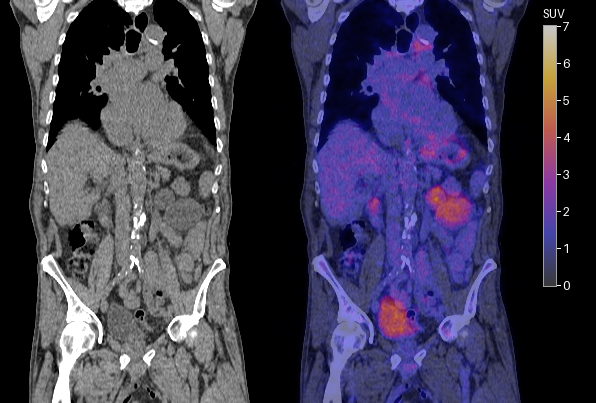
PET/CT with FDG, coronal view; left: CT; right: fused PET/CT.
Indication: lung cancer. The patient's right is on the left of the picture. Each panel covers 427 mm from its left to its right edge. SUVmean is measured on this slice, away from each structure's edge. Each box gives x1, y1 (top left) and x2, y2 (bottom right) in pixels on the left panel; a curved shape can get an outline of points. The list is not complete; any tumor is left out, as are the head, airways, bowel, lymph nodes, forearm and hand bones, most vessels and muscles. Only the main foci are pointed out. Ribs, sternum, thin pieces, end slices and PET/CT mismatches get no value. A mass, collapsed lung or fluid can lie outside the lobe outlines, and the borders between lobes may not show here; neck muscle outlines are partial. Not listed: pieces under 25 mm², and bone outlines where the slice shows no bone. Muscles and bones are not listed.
The plane lies in the middle of the trunk.
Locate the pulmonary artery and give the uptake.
At x1=106 y1=60 x2=144 y2=80 and x1=147 y1=51 x2=160 y2=66; mean SUV 1.6, similar to the liver.
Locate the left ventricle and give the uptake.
At x1=142 y1=105 x2=176 y2=136; mean SUV 1.6, similar to the liver.
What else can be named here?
Spleen: x1=199 y1=171 x2=212 y2=196; mean SUV 1.5, below the liver
Lower lobe of the left lung: x1=208 y1=139 x2=215 y2=145
Aorta: x1=130 y1=152 x2=146 y2=215 and x1=145 y1=28 x2=164 y2=40 and x1=131 y1=227 x2=140 y2=254; mean SUV 1.6, similar to the liver
Right atrium: x1=102 y1=105 x2=133 y2=134; mean SUV 1.5, below the liver
Liver: x1=46 y1=137 x2=113 y2=224 and x1=121 y1=157 x2=124 y2=162; mean SUV 1.8
Right iliac artery: outline 130,255 134,257 132,267 117,282 111,285 107,295 102,299 102,292 117,275; mean SUV 1.4, below the liver
Lower lobe of the right lung: outline 72,109 99,109 99,119 97,117 88,119 78,113 64,117 56,124 50,147 46,149 51,120 62,112 71,111
Left atrium: x1=112 y1=82 x2=163 y2=121; mean SUV 1.5, below the liver
Stomach with its contents: x1=150 y1=144 x2=199 y2=170; mean SUV 1.9, similar to the liver
Heart muscle: outline 166,101 176,101 180,105 185,120 185,128 182,134 174,140 156,145 142,138 140,129 141,127 153,137 165,137 174,130 177,123 175,111 165,104; mean SUV 1.5, below the liver
Gallbladder: x1=75 y1=210 x2=88 y2=220
Left external iliac or femoral vein: x1=163 y1=309 x2=172 y2=320
Upper lobe of the left lung: x1=154 y1=0 x2=214 y2=140; mean SUV 0.5, well below the liver
Middle lobe of the right lung: x1=53 y1=79 x2=106 y2=117; mean SUV 0.6, well below the liver
IVC: x1=109 y1=154 x2=129 y2=254 and x1=108 y1=131 x2=130 y2=145; mean SUV 1.4, below the liver
Left iliac artery: x1=135 y1=255 x2=151 y2=284 and x1=167 y1=304 x2=173 y2=310
Upper lobe of the right lung: x1=57 y1=0 x2=130 y2=85; mean SUV 0.5, well below the liver
Portal or splenic vein: x1=155 y1=172 x2=158 y2=181
Bladder: x1=107 y1=306 x2=144 y2=338; SUV up to 4.7 here
Right iliac vein: x1=100 y1=300 x2=107 y2=312
Right common iliac vein: x1=118 y1=257 x2=124 y2=263
Pancreas: x1=156 y1=167 x2=169 y2=179; mean SUV 1.7, similar to the liver
Increased uptake in or close to the bladder lies at x1=111 y1=306 x2=132 y2=321 and x1=117 y1=326 x2=131 y2=331; highest among them: SUV up to 4.7 here.
There is a focus of increased uptake in the chest, left of the midline, next to the aorta (SUV up to 3.4 here), at x1=141 y1=41 x2=160 y2=51.